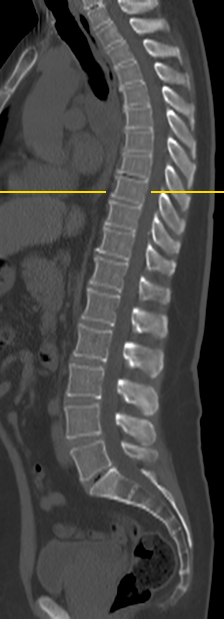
The yellow line on this side view shows where the following axial slice lies.
The line crosses the T9 vertebral body.
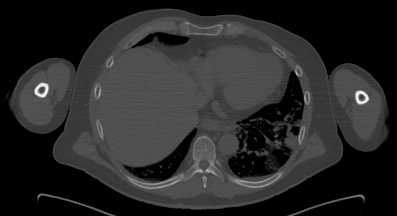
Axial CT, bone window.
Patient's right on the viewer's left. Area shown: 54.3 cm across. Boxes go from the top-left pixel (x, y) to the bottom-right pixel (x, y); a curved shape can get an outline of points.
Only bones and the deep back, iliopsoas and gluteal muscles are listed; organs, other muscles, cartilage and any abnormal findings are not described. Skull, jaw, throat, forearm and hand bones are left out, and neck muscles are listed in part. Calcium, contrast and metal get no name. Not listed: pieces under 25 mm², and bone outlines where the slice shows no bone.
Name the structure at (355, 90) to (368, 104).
Left humerus.
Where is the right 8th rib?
At (96, 119) to (102, 138).
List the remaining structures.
T9 vertebra: (183, 136) to (223, 181)
Right deep back muscles: (171, 176) to (202, 194)
Sternum: (185, 22) to (221, 35)
Left 5th rib: (273, 47) to (285, 57)
Right humerus: (34, 82) to (49, 97)
Right 7th rib: (94, 84) to (100, 98)
Right 9th rib: outline (183, 172) (181, 180) (159, 188) (139, 186) (132, 183) (126, 176) (139, 182) (153, 184) (166, 181)
Left 9th rib: outline (280, 172) (283, 172) (275, 181) (260, 187) (241, 185) (228, 178) (230, 176) (243, 181) (257, 182) and (216, 161) to (220, 166)
Part of T8: (203, 176) to (206, 186)
Left 7th rib: (305, 91) to (309, 104)
Right 6th rib: (106, 56) to (113, 67)
Left 8th rib: (299, 126) to (305, 144)
Left 6th rib: (295, 65) to (301, 75)
Left deep back muscles: (208, 176) to (239, 195)
Right 5th rib: (126, 40) to (134, 47)